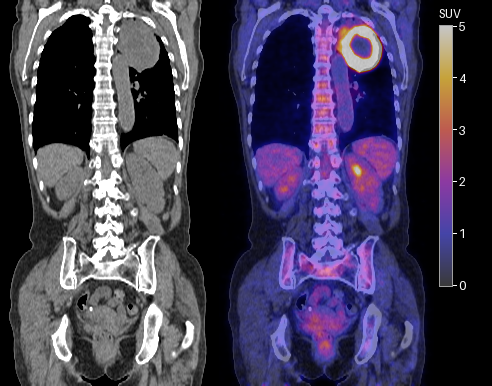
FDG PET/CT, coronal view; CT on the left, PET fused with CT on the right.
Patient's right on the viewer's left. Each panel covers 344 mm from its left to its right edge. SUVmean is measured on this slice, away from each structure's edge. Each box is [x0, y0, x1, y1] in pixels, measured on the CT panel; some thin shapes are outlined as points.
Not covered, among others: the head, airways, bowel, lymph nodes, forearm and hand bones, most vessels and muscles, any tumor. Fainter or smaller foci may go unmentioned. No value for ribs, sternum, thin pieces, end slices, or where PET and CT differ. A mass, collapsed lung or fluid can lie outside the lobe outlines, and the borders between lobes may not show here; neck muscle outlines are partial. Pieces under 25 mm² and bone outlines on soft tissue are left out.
The plane lies in the back part of the trunk.
Anatomy and uptake:
Left kidney: [126, 154, 163, 213]; mean SUV 2.2
Right kidney: [55, 167, 81, 199]; mean SUV 2.2
Liver: [37, 142, 82, 186]; mean SUV 1.8
Lower lobe of the left lung: [120, 69, 177, 149]; mean SUV 0.6
Lower lobe of the right lung: [32, 69, 94, 153]; mean SUV 0.5
Upper lobe of the left lung: [140, 49, 173, 93]; mean SUV 0.3
Upper lobe of the right lung: [37, 15, 94, 85]; mean SUV 0.3
Spleen: [132, 137, 176, 179]; mean SUV 2.1
Aorta: [112, 56, 134, 132]; mean SUV 1.3
Left paraspinal muscles: [112, 0, 124, 8]
Right paraspinal muscles: [71, 197, 98, 244] and [88, 0, 101, 8]; mean SUV 0.6
Left gluteus maximus: [182, 281, 197, 319] and [170, 364, 187, 385]; mean SUV 0.5
Right gluteus maximus: [18, 259, 48, 385]; mean SUV 0.5
Left gluteus medius: [156, 242, 181, 304]; mean SUV 0.7
Right gluteus medius: [45, 242, 62, 297]; mean SUV 0.7
Left pelvic bone: [135, 304, 162, 364]; mean SUV 1.1
Left iliac bone: [138, 236, 159, 293]; mean SUV 1.7
Right iliac bone: [59, 236, 75, 288]; mean SUV 1.6
Right ischium: [52, 315, 70, 361]; mean SUV 0.8
Sacrum: [74, 251, 140, 289]; mean SUV 1.7
Left femur: [182, 322, 193, 348]
Left scapula: outline 152,0 157,0 161,4 169,2 174,13 177,33 182,39 187,60 188,80 185,89 182,87 185,71 174,28 168,18 153,10; mean SUV 0.9
Right scapula: outline 56,2 59,2 59,8 41,18 36,26 25,60 25,80 23,80 24,60 38,20 38,11 41,6 53,6; mean SUV 1.0
Vertebrae (parts of 18 levels): [104, 0, 109, 3] and [99, 6, 115, 14] and [86, 9, 101, 21] and [109, 11, 121, 21] and [94, 22, 114, 38] and [96, 39, 112, 53] and [95, 52, 111, 66] and [95, 66, 110, 78] and [94, 79, 112, 91] and [93, 92, 114, 104] and [93, 107, 115, 119] and [93, 122, 115, 136] and [92, 137, 117, 153] and [112, 154, 119, 166] and [95, 156, 99, 168] and [83, 171, 120, 198] and [115, 187, 128, 199] and [92, 189, 96, 198] and [99, 199, 115, 216] and [116, 204, 121, 214] and [94, 208, 97, 213] and [130, 208, 136, 214] and [99, 215, 117, 233] and [94, 223, 99, 231] and [119, 223, 122, 231] and [98, 230, 117, 248] and [92, 238, 97, 246] and [109, 240, 134, 254] and [98, 247, 107, 256]; mean SUV 2.1
Right ribs: outline 74,9 85,9 86,14 81,14 80,12 78,14 71,14 64,20 59,21 65,13 67,13 68,11 73,11 and [90, 22, 93, 29] and [44, 30, 50, 38] and [93, 36, 94, 42] and [38, 47, 42, 53] and [33, 62, 38, 70] and [31, 77, 36, 87] and [31, 94, 35, 104] and [29, 112, 32, 123] and [29, 133, 31, 145] and [90, 141, 92, 147] and [33, 157, 36, 168] and [90, 161, 92, 166] and [40, 182, 42, 188]
Left ribs: [123, 13, 131, 16] and [143, 17, 154, 27] and [115, 26, 118, 31] and [161, 37, 167, 44] and [168, 52, 173, 61] and [172, 69, 176, 78] and [174, 86, 178, 95] and [175, 101, 179, 111] and [177, 118, 181, 128] and [178, 137, 181, 149] and [177, 161, 179, 171] and [174, 186, 176, 194]
Increased uptake in or close to the left kidney lies at [134, 167, 141, 175]; peak above the display maximum of SUV 5.
Increased uptake in the chest, left of the midline, next to the upper lobe of the left lung covers [117, 24, 162, 72] (peak above the display maximum of SUV 5).